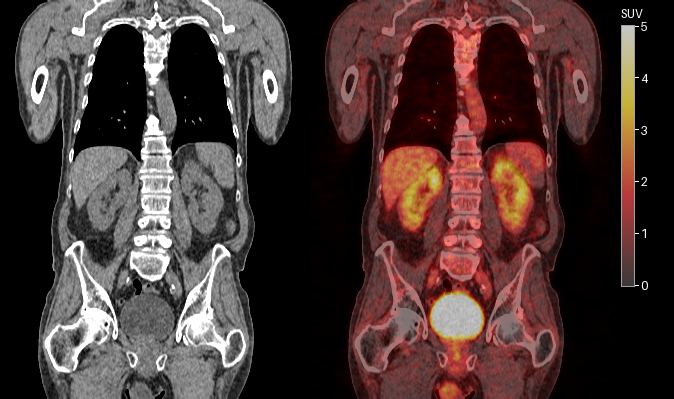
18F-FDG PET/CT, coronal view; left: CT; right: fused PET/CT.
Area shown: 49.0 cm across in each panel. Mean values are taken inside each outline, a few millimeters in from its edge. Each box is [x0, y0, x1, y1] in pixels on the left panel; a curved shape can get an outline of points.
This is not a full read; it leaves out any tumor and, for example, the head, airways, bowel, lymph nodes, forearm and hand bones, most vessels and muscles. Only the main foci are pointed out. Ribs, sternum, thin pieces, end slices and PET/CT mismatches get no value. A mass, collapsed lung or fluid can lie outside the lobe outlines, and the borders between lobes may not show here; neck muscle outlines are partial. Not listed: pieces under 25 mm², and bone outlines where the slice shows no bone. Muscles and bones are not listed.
The plane lies in the back part of the trunk.
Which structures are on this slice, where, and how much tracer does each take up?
The urinary bladder is at [120, 302, 173, 338], peak above SUV 5, the top of the scale. The left kidney is at [181, 161, 222, 231], SUVmean 2.7. Right kidney, [87, 169, 130, 229], SUVmean 3.0. Liver, [71, 146, 126, 207], SUVmean 2.3. Left lower lobe, [168, 24, 236, 153], SUVmean 0.4. The right lower lobe is at [74, 58, 144, 158], SUVmean 0.5. Right upper lobe, [92, 24, 142, 80], SUVmean 0.4. The spleen is at [195, 142, 234, 186], SUVmean 1.5. The aorta is at [155, 81, 176, 134], SUVmean 1.8. The left iliac vein is at [165, 270, 181, 295], SUVmean 1.6. Right iliac vein at [117, 270, 126, 287].
Increased uptake in or close to the urinary bladder lies at [121, 292, 171, 338]; peak above SUV 5, the top of the scale. Increased uptake in or close to the left kidney lies at [188, 165, 190, 168]; peak SUV 4.2 in this picture. Increased uptake in or close to the right kidney lies at [121, 176, 126, 184]; peak SUV 4.8 in this picture.